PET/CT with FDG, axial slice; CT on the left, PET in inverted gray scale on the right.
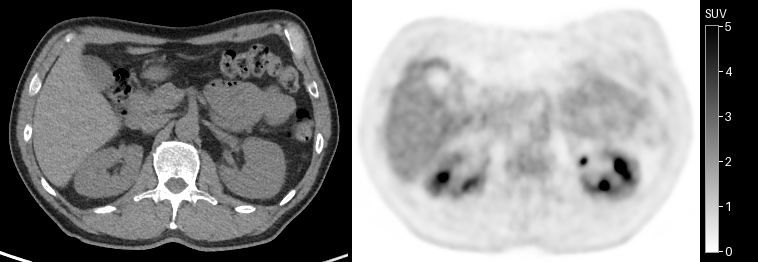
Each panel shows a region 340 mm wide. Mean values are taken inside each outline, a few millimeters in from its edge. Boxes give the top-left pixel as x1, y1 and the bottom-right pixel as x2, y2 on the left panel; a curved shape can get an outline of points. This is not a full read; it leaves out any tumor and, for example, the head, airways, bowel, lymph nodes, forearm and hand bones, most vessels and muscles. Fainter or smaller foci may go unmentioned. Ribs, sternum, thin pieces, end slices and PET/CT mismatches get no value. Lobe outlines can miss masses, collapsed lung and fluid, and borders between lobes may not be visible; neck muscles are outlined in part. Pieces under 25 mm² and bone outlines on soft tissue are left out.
Abdominal level.
| Structure | Location | Uptake |
|---|---|---|
| gallbladder | x1=83 y1=56 x2=113 y2=90 | SUVmean 1.3 |
| left kidney | x1=220 y1=137 x2=285 y2=198 | SUVmean 3.0 |
| right kidney | x1=75 y1=145 x2=142 y2=196 | SUVmean 2.7 |
| liver | x1=34 y1=39 x2=122 y2=187 and x1=126 y1=46 x2=153 y2=53 | SUVmean 1.9 |
| pancreas | x1=144 y1=83 x2=177 y2=110 | SUVmean 1.3 |
| stomach | x1=141 y1=63 x2=174 y2=81 | - |
| aorta | x1=175 y1=116 x2=199 y2=139 | SUVmean 1.6 |
| inferior vena cava | x1=140 y1=113 x2=167 y2=132 | SUVmean 1.4 |
| portal and splenic vein | x1=175 y1=93 x2=182 y2=98 | - |
| left deep back muscles | x1=179 y1=202 x2=266 y2=237 | SUVmean 0.6 |
| right deep back muscles | x1=84 y1=202 x2=169 y2=235 | SUVmean 0.6 |
| left psoas | x1=200 y1=155 x2=218 y2=188 | SUVmean 0.7 |
| right psoas | x1=138 y1=160 x2=153 y2=185 | SUVmean 0.8 |
| vertebra | outline 170,142 187,145 195,151 198,169 194,186 212,197 214,204 203,198 194,202 181,199 174,215 168,198 158,201 150,196 134,199 157,187 159,179 154,154 161,145 | SUVmean 1.7 |
| right ribs | x1=29 y1=88 x2=36 y2=94 and x1=24 y1=126 x2=30 y2=140 and x1=42 y1=180 x2=54 y2=195 and x1=96 y1=206 x2=114 y2=212 | - |
| left ribs | x1=309 y1=83 x2=318 y2=97 and x1=316 y1=135 x2=322 y2=152 and x1=281 y1=191 x2=294 y2=204 and x1=235 y1=206 x2=253 y2=212 | - |
On PET there is increased uptake at x1=229 y1=159 x2=233 y2=163, x1=246 y1=180 x2=257 y2=190 and x1=262 y1=158 x2=278 y2=180, in or next to the left kidney (highest among them: peak above SUV 5, the top of the scale). On PET there is increased uptake at x1=85 y1=172 x2=96 y2=183, in or next to the right kidney (peak above SUV 5, the top of the scale).